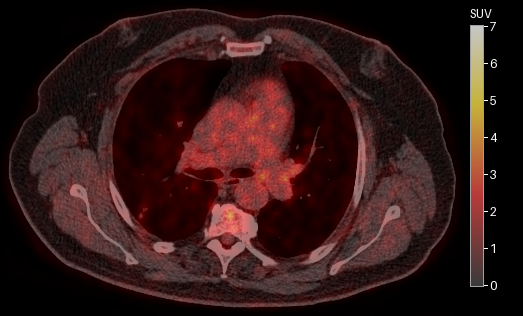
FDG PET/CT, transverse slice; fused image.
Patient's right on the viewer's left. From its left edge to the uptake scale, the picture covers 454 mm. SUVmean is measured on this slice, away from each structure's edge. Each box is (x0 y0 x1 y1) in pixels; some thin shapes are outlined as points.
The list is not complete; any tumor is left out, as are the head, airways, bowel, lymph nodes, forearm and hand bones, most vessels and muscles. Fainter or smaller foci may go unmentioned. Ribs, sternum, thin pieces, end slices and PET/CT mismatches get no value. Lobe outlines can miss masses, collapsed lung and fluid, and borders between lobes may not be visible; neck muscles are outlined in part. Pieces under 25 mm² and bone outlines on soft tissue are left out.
The slice passes through the chest.
[{"structure": "lower lobe of the left lung", "location": "(257 202 323 256)", "uptake": "mean SUV 0.6"}, {"structure": "upper lobe of the left lung", "location": "(273 63 356 238)", "uptake": "mean SUV 0.6"}, {"structure": "upper lobe of the right lung", "location": "(114 60 229 239)", "uptake": "mean SUV 0.7"}, {"structure": "aorta", "location": "(208 102 246 136) and (234 179 267 210)", "uptake": "mean SUV 1.8"}, {"structure": "pulmonary artery", "location": "(204 83 289 196)", "uptake": "mean SUV 1.9"}, {"structure": "left paraspinal muscles", "location": "(231 256 264 279)", "uptake": "mean SUV 0.5"}, {"structure": "right paraspinal muscles", "location": "(185 251 218 275)", "uptake": "mean SUV 0.5"}, {"structure": "left scapula", "location": "outline 391,206 399,208 399,215 386,222 379,235 370,244 331,273 333,265 351,256 376,236"}, {"structure": "right scapula", "location": "outline 75,184 80,185 86,192 92,220 136,262 128,263 124,252 90,221 84,201 70,192"}, {"structure": "sternum", "location": "(226 40 264 56)"}, {"structure": "vertebrae (parts of two levels)", "location": "(210 205 252 238) and outline 210,242 216,243 224,249 243,248 243,250 229,260 224,272 219,256 212,248 207,247 and (233 242 243 247)", "uptake": "mean SUV 2.2"}, {"structure": "right ribs", "location": "(110 182 133 225) and (205 229 210 239) and (154 243 173 252)"}, {"structure": "left ribs", "location": "(353 126 364 205) and (244 233 275 264) and (302 243 333 264)"}]